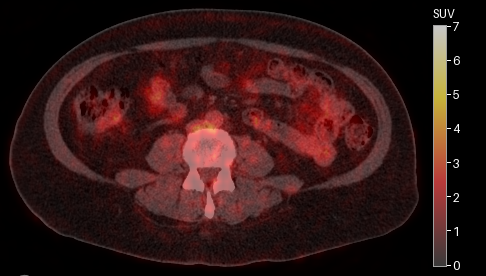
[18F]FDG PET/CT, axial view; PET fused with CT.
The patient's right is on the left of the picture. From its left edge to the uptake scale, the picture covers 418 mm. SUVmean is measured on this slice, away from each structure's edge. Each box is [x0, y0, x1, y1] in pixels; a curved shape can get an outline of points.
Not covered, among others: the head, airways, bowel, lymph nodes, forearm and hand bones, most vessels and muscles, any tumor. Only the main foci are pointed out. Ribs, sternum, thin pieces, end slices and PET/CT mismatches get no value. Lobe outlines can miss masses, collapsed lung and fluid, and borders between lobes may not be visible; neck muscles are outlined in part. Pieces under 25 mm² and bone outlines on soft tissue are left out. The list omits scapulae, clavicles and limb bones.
Abdominal level.
[{"structure": "aorta", "location": "[205, 110, 223, 126]", "uptake": "SUVmean 2.2"}, {"structure": "inferior vena cava", "location": "[188, 120, 203, 128]"}, {"structure": "left deep back muscles", "location": "[218, 180, 275, 222]", "uptake": "SUVmean 0.9"}, {"structure": "right deep back muscles", "location": "[139, 180, 203, 219]", "uptake": "SUVmean 1.0"}, {"structure": "left psoas", "location": "[236, 137, 270, 174]", "uptake": "SUVmean 1.3"}, {"structure": "right psoas", "location": "[148, 133, 183, 171]", "uptake": "SUVmean 1.4"}, {"structure": "vertebrae (parts of two levels)", "location": "[182, 129, 235, 189] and [190, 178, 203, 189] and [215, 180, 227, 191] and [205, 193, 214, 217]"}]